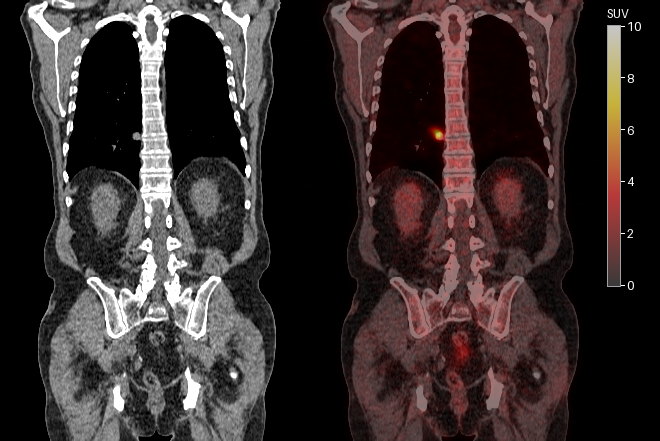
18F-FDG PET/CT, coronal reformat; left: CT; right: fused PET/CT.
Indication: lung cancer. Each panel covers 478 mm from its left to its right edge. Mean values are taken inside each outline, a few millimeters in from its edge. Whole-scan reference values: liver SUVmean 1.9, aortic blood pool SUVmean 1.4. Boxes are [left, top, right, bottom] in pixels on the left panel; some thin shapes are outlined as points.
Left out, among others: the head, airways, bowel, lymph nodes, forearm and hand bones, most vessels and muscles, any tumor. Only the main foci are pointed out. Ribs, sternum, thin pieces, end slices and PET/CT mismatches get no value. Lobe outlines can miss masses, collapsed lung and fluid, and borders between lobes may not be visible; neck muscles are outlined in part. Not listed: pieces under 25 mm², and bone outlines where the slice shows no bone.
The plane lies in the back part of the trunk.
Left kidney [190, 178, 219, 219]: mean SUV 1.8, similar to the liver. Right kidney [89, 184, 120, 232]: mean SUV 1.8, similar to the liver. Lower lobe of the left lung [164, 45, 245, 177]: mean SUV 0.4, well below the liver. Lower lobe of the right lung [67, 60, 141, 187]: mean SUV 0.4, well below the liver. Upper lobe of the left lung, [166, 15, 225, 67], mean SUV 0.3, well below the liver. The upper lobe of the right lung is at [79, 21, 138, 83], mean SUV 0.4, well below the liver. The left paraspinal muscles are at [156, 0, 166, 7]. Right paraspinal muscles: [124, 0, 141, 10]. The left gluteus maximus is at outline 251,332 256,334 260,343 260,380 252,399 246,405 238,440 226,440 218,429 218,417 232,403 238,402 247,389 246,375 240,367 240,362 244,357 242,347 250,341, mean SUV 0.7. Right gluteus maximus, outline 59,328 64,334 64,339 70,345 69,352 64,360 64,367 67,370 67,374 64,377 64,386 69,388 71,397 75,402 88,403 95,417 92,431 83,440 74,440 68,425 68,415 56,391 53,343, mean SUV 0.8. The left gluteus medius is at [208, 285, 250, 357], mean SUV 0.7. The right gluteus medius is at [65, 287, 104, 341], mean SUV 0.7. Left psoas muscle at [173, 201, 189, 241]. The right psoas muscle is at [128, 197, 141, 245], mean SUV 1.0. The left iliac bone is at [188, 276, 221, 337], mean SUV 1.5. Left pelvic bone, [183, 366, 199, 408], mean SUV 0.8. Right iliac bone, outline 89,276 94,276 105,287 114,291 112,294 116,298 123,329 125,330 118,337 110,337 107,331 103,304 96,291 86,282, mean SUV 1.5. Right ischium: [112, 383, 123, 410]. Sacrum [117, 287, 145, 331] and [167, 289, 193, 331] and [143, 304, 167, 320]: mean SUV 1.3. Left clavicle at [215, 0, 224, 1]. Right clavicle, [52, 0, 72, 8], mean SUV 0.7. The left femur is at [231, 373, 235, 378]. The left scapula is at outline 225,0 227,0 231,10 236,15 247,13 249,17 245,32 245,91 243,89 245,39 239,24 234,22 228,14 224,14 222,6 and [241, 96, 244, 108], mean SUV 1.1. Right scapula outline 41,2 46,2 42,11 42,16 46,23 50,24 57,32 69,28 67,33 58,39 56,47 58,100 64,115 60,113 57,100 54,43 29,16 29,9: mean SUV 0.7. Vertebrae (parts of 18 levels), [145, 0, 151, 1] and [138, 6, 160, 16] and [155, 11, 168, 25] and [129, 13, 144, 27] and [153, 26, 161, 44] and [138, 28, 150, 44] and [141, 47, 161, 59] and [141, 62, 159, 74] and [141, 75, 158, 89] and [142, 90, 159, 106] and [143, 105, 163, 119] and [142, 120, 165, 136] and [141, 137, 169, 153] and [141, 156, 170, 172] and [140, 175, 170, 190] and [142, 193, 170, 213] and [166, 216, 170, 226] and [145, 218, 149, 228] and [140, 238, 150, 250] and [167, 238, 178, 249] and [168, 253, 185, 273] and [141, 255, 155, 279] and [139, 270, 154, 290] and [165, 274, 178, 292], mean SUV 2.1. Right ribs at outline 119,13 124,13 127,15 128,20 110,20 109,22 103,23 99,27 95,27 96,24 102,19 109,19 110,17 114,17 and [132, 30, 138, 37] and [81, 39, 87, 48] and [138, 41, 141, 50] and [74, 56, 80, 67] and [71, 71, 76, 80] and [70, 86, 75, 95] and [68, 101, 74, 113] and [67, 122, 71, 134] and [63, 144, 67, 157] and [63, 171, 67, 183] and [65, 197, 69, 205]. Left ribs at [171, 11, 180, 18] and [194, 15, 208, 22] and [163, 28, 167, 35] and [216, 32, 222, 38] and [162, 43, 164, 50] and [225, 47, 230, 53] and [226, 60, 231, 70] and [228, 77, 234, 85] and [229, 92, 236, 102] and [235, 113, 239, 125] and [241, 137, 246, 149] and [245, 165, 250, 177] and [245, 201, 250, 209].
There is a focus of increased uptake in the right lung field, in or next to the lower lobe of the right lung (SUV up to 8.0 here), at [127, 128, 141, 140].